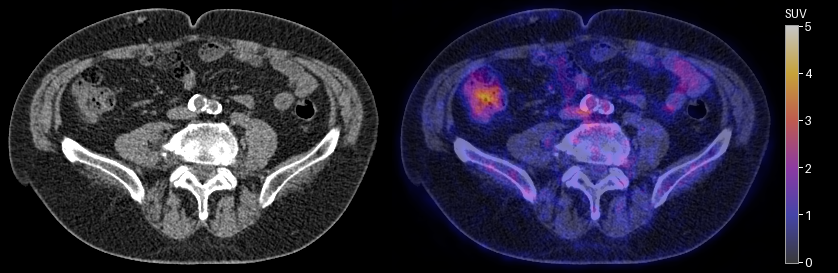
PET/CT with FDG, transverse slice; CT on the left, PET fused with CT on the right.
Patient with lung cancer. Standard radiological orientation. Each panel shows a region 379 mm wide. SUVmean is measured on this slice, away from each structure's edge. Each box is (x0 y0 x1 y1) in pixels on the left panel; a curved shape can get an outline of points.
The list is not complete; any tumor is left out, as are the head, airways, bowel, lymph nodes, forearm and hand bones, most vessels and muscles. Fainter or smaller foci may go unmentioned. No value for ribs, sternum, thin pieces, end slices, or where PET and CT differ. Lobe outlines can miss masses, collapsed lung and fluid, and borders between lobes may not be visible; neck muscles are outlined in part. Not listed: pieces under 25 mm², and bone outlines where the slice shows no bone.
Level of the iliac crests.
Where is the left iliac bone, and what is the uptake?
Outline 333,127 337,127 338,137 331,153 290,177 278,189 274,199 262,208 259,195 265,178 306,157; mean SUV 1.1.
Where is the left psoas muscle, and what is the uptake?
At (238 117 274 165); mean SUV 0.8.
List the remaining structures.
Left paraspinal muscles: (212 192 255 234); mean SUV 0.8
Right psoas muscle: (116 123 161 163); mean SUV 0.7
Vertebrae (parts of two levels): (171 123 237 163) and (170 166 186 180) and (218 167 235 186) and outline 185,172 201,184 221,175 231,186 213,189 206,197 208,214 204,219 199,217 198,198 193,192 175,185; mean SUV 1.2
Right iliac bone: outline 64,138 75,141 92,154 131,169 143,187 141,202 133,199 129,189 103,169 68,159 62,151; mean SUV 1.1
Left common iliac artery: (207 100 221 114)
Left gluteus medius: (284 164 325 194)
Right common iliac artery: (190 95 206 111)
Right paraspinal muscles: (147 183 195 234); mean SUV 0.6
Right gluteus medius: (81 167 120 191); mean SUV 0.8